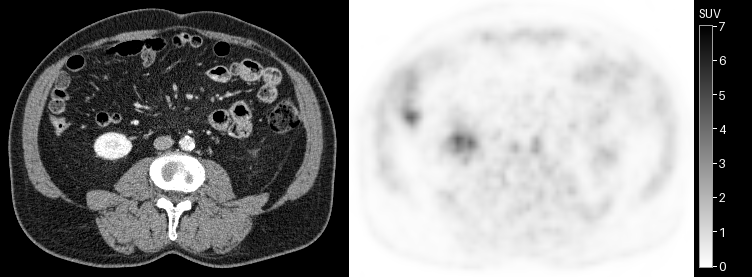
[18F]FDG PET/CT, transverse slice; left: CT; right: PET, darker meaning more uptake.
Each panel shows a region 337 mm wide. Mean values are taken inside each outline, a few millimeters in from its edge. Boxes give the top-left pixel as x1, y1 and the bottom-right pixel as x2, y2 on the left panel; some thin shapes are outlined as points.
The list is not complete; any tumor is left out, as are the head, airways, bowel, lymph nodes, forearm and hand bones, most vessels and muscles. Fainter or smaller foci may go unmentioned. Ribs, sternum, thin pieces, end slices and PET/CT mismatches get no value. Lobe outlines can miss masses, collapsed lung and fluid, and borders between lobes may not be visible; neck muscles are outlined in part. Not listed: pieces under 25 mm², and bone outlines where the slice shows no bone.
The slice passes through the abdomen.
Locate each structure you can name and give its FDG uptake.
Right kidney, x1=94 y1=132 x2=131 y2=159, SUVmean about 3.0. The aorta is at x1=179 y1=135 x2=194 y2=150. Inferior vena cava: x1=154 y1=135 x2=173 y2=150. Left deep back muscles, x1=180 y1=208 x2=247 y2=250, SUVmean about 0.6. The right deep back muscles are at x1=100 y1=206 x2=165 y2=250, SUVmean about 0.6. Left psoas, x1=205 y1=161 x2=231 y2=199, SUVmean about 1.0. Right psoas x1=119 y1=160 x2=148 y2=194: SUVmean about 0.8. The vertebra is at x1=149 y1=157 x2=204 y2=191 and outline 160,198 164,198 172,206 190,201 190,208 181,212 174,226 174,239 169,237 168,212 157,205.